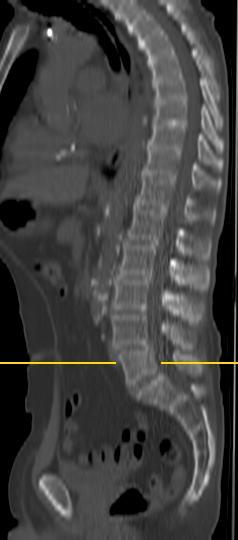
The yellow line on this side view shows where the following axial slice lies.
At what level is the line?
The slice is at L5.
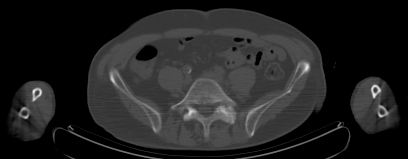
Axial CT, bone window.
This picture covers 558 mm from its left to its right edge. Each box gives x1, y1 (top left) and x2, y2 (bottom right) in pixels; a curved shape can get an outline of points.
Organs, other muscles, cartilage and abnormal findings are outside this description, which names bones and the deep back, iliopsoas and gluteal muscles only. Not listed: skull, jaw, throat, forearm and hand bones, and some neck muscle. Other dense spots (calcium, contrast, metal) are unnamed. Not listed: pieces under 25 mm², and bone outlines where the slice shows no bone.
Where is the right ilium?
Outline 111,69 117,71 132,96 159,113 160,129 158,132 153,130 145,112 111,81 109,76.
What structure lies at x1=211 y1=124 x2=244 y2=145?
Left deep back muscles.
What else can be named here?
Right deep back muscles: x1=162 y1=118 x2=201 y2=144
Left iliopsoas: x1=255 y1=94 x2=272 y2=103
Right psoas: x1=159 y1=68 x2=183 y2=93
L5 vertebra: outline 199,79 214,81 235,104 230,107 221,101 188,104 205,118 212,115 218,107 222,107 228,116 229,121 219,118 213,120 208,126 206,137 204,126 199,120 185,119 189,111 187,108 181,110 172,108 185,97 194,82
Right gluteus medius: outline 119,93 140,108 148,120 147,124 143,124 129,112 120,101
Left psoas: x1=229 y1=68 x2=253 y2=95
Left gluteus medius: outline 302,78 304,85 299,95 272,119 259,125 258,122 264,113 290,93
Left ilium: outline 303,60 309,64 308,71 298,79 290,92 276,100 259,116 254,131 249,136 245,128 248,112 282,94 291,82 298,63